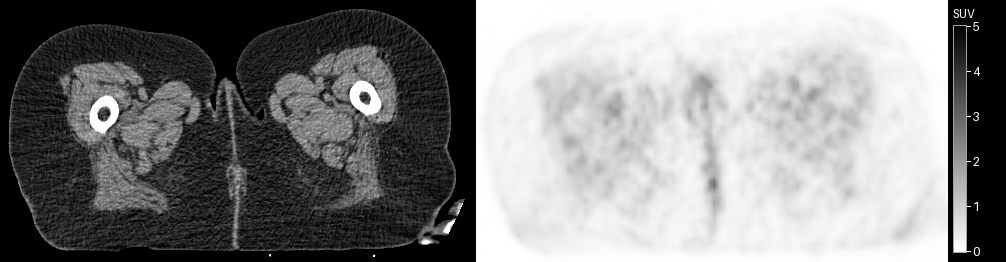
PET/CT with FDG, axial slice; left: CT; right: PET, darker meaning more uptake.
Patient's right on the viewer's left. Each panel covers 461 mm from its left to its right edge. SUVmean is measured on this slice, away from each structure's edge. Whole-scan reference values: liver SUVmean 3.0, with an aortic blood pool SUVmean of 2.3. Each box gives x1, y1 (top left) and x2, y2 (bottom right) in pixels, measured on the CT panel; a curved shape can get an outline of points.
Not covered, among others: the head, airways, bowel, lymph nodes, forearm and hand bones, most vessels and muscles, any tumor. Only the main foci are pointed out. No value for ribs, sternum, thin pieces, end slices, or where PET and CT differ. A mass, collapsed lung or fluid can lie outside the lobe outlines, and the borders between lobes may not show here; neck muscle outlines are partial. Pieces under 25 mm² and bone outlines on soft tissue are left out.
Upper thighs.
[{"structure": "left gluteus maximus", "location": "x1=353 y1=144 x2=369 y2=174"}, {"structure": "right gluteus maximus", "location": "x1=93 y1=152 x2=161 y2=206", "uptake": "SUVmean about 0.9"}, {"structure": "left femur", "location": "x1=350 y1=80 x2=380 y2=115", "uptake": "SUVmean about 0.7"}, {"structure": "right femur", "location": "x1=90 y1=95 x2=118 y2=133", "uptake": "SUVmean about 0.7"}]